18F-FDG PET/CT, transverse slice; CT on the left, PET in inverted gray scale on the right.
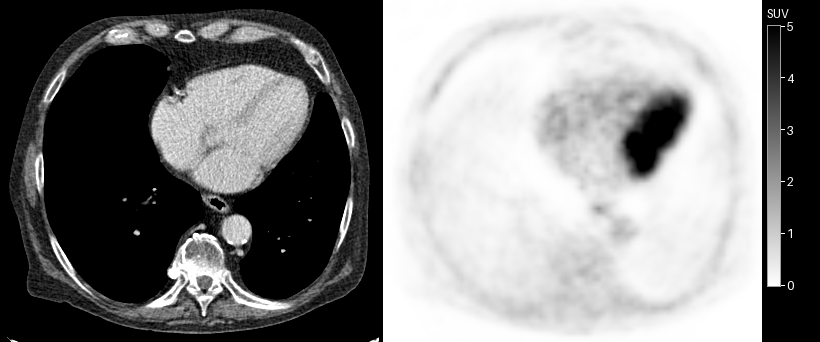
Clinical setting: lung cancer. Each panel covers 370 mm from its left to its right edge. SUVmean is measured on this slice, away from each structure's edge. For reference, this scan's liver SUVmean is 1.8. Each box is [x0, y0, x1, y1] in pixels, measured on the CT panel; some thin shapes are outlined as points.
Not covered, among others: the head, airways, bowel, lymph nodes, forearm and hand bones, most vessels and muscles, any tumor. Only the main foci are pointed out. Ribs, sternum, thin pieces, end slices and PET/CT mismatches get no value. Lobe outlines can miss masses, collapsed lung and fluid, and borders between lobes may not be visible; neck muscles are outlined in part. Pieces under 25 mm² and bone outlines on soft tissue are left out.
Thoracic level.
Outlined structures:
Lower lobe of the left lung: [236, 126, 349, 298]; mean SUV 0.2, well below the liver
Lower lobe of the right lung: [43, 131, 201, 302]; mean SUV 0.3, well below the liver
Middle lobe of the right lung: [45, 45, 167, 158]; mean SUV 0.2, well below the liver
Upper lobe of the left lung: [305, 94, 339, 133]; mean SUV 0.1, well below the liver
Heart muscle: outline 280,75 296,77 307,86 309,118 283,161 259,176 256,175 257,169 284,142 299,118 302,110 300,89 295,84 280,85 259,102 252,115 239,127 219,131 216,128 254,89; mean SUV 2.0, similar to the liver
Left atrium: [194, 148, 255, 191]; mean SUV 0.9, below the liver
Right atrium: [148, 97, 204, 170]; mean SUV 1.2, below the liver
Left ventricle: [214, 85, 301, 170]; mean SUV 4.9, well above the liver
Right ventricle: [182, 63, 281, 130]; mean SUV 1.2, below the liver
Aorta: [222, 214, 252, 245]; mean SUV 1.1, below the liver
Left paraspinal muscles: [210, 299, 256, 318]; mean SUV 0.9
Right paraspinal muscles: [159, 299, 196, 318]; mean SUV 0.8
Vertebrae (parts of two levels): [176, 234, 224, 292] and [191, 293, 218, 315]; mean SUV 0.7
Right ribs: [43, 71, 64, 102] and [36, 154, 42, 191] and outline 53,239 58,243 65,258 72,266 76,279 92,295 86,292 66,272 54,252 51,244 and outline 170,271 185,279 184,286 173,301 161,306 147,307 175,284
Left ribs: [313, 57, 329, 82] and [342, 119, 353, 147] and [336, 200, 352, 250] and outline 227,274 248,294 287,305 264,308 237,301 223,283